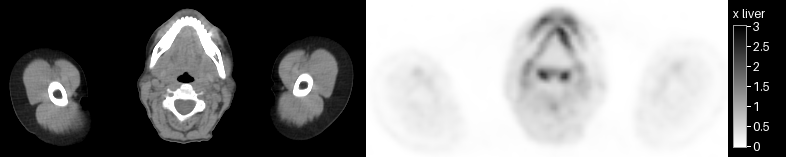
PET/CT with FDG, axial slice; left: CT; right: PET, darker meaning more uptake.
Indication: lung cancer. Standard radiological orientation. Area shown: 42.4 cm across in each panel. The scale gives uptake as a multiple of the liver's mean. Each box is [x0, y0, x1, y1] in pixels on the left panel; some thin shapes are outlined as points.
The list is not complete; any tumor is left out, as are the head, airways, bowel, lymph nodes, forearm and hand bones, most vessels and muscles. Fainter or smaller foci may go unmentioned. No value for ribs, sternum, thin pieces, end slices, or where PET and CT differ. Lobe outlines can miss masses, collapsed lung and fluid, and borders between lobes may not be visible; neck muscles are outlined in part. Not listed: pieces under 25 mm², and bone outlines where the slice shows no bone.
Level of the upper cervical spine.
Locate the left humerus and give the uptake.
At [294, 73, 312, 95]; mean uptake 0.2 times the liver's.
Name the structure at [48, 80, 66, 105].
Right humerus, mean uptake 0.2 times the liver's.
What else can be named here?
Cervical vertebrae (parts of two levels): [180, 84, 192, 91] and outline 168,90 179,90 184,95 190,95 192,92 201,93 196,97 204,103 204,106 181,120 163,106 164,100 173,96
There is a focus of increased uptake at the level of the upper neck, over 4 cm in front of the spine (peak uptake 2.6 times the liver's mean), at [182, 24, 204, 48]. Focal uptake at the level of the upper neck, near the midline, in front of the spine, at [171, 69, 189, 79]: peak uptake 2.4 times the liver's mean. Focal uptake at the level of the upper neck, left of the midline, in front of the spine, at [193, 71, 203, 80]: peak uptake 2.4 times the liver's mean. Focal uptake at the level of the upper neck, over 4 cm in front of the spine, near the midline, at [168, 16, 188, 30]: peak uptake 2.0 times the liver's mean. There is a focus of increased uptake at the level of the upper neck, over 4 cm in front of the spine (peak uptake 1.8 times the liver's mean), at [194, 16, 210, 31].